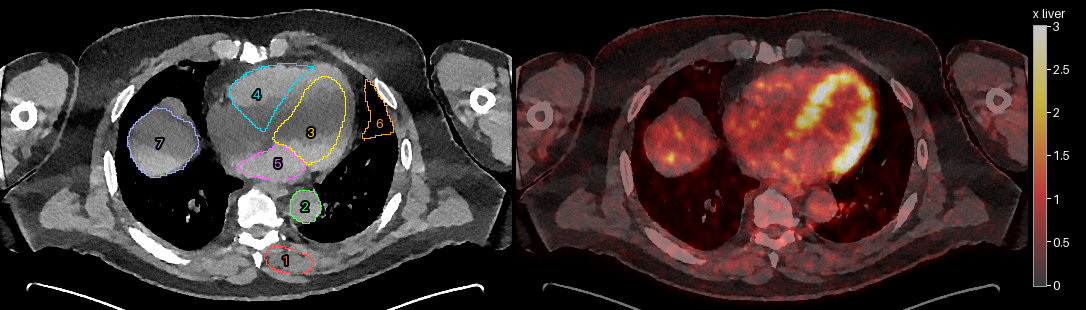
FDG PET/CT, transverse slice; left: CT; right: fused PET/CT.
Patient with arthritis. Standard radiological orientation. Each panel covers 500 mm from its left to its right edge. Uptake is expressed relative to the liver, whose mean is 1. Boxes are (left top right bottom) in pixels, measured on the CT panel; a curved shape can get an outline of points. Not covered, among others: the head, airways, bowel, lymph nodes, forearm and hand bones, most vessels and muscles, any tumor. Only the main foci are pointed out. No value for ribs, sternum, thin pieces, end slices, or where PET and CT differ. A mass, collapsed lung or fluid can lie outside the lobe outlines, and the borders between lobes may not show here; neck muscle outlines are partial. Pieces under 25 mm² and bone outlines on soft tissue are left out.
Level of the lung bases and upper abdomen.
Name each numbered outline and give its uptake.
1: left deep back muscles, mean uptake 0.3 times the liver's
2: aorta, mean uptake 0.8 times the liver's
3: left ventricle, mean uptake 1.2 times the liver's
4: right ventricle, mean uptake 0.8 times the liver's
5: left atrium, mean uptake 1.0 times the liver's
6: left upper lobe, mean uptake 0.2 times the liver's
7: liver
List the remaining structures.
Left lower lobe: (299 133 398 243)
Right lower lobe: (115 119 241 250)
Right middle lobe: outline 184,59 217,62 198,88 198,110 205,121 203,134 180,95 161,95 135,117 121,118 127,102 153,75
Myocardium: outline 320,65 337,69 347,79 356,110 350,141 342,156 331,167 312,170 309,165 331,153 345,121 345,91 336,79 328,75 315,78 303,89 299,101 277,126 271,139 266,129 292,86; mean uptake 2.1 times the liver's
Right atrium: (208 103 263 161); mean uptake 0.9 times the liver's
Right deep back muscles: (206 246 251 278); mean uptake 0.5 times the liver's
Left humerus: (471 87 495 112); mean uptake 0.3 times the liver's
Right humerus: (9 101 37 129); mean uptake 0.2 times the liver's
Sternum: (240 42 266 62)
Vertebrae (parts of two levels): (238 189 277 227) and (238 234 277 248) and (254 253 260 265); mean uptake 0.5 times the liver's
Right ribs: outline 129,86 133,88 130,99 126,102 120,115 112,122 112,111 117,104 118,97 and (104 152 117 196) and outline 131,229 139,231 147,239 168,249 180,259 191,261 171,262 154,255 137,242
Left ribs: (377 80 396 108) and (401 140 410 168) and (375 194 399 232)